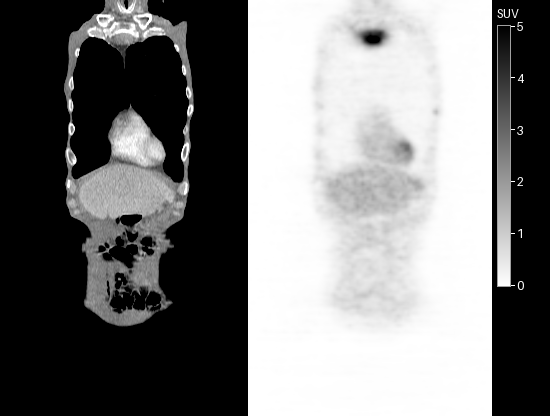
18F-FDG PET/CT, coronal view; CT on the left, PET in inverted gray scale on the right.
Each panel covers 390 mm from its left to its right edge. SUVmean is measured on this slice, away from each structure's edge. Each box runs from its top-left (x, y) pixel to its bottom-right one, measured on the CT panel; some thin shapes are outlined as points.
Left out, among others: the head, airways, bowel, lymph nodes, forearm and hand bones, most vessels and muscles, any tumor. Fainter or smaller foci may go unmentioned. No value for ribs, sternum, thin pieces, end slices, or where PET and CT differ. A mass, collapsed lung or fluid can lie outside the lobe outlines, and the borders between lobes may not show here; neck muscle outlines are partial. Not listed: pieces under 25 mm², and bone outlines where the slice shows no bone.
The plane lies in the front part of the trunk.
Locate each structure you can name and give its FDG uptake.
Liver (78, 165) to (171, 218): SUVmean about 1.3. Right middle lobe, (70, 114) to (112, 175), SUVmean about 0.2, well below the liver. The left upper lobe is at (125, 37) to (187, 181), SUVmean about 0.2, well below the liver. The right upper lobe is at (72, 37) to (127, 119), SUVmean about 0.2, well below the liver. Myocardium: (144, 137) to (166, 164). Left ventricle at (150, 142) to (161, 160). The right ventricle is at (111, 112) to (151, 166), SUVmean about 1.1, below the liver. Left clavicle (133, 13) to (150, 29): SUVmean about 0.6. The right clavicle is at (97, 15) to (113, 27), SUVmean about 0.6. Sternum at (105, 22) to (138, 42). Right ribs at (88, 28) to (94, 36) and (75, 49) to (78, 55) and (69, 77) to (73, 89) and (69, 101) to (72, 110) and (69, 124) to (74, 134) and (66, 150) to (75, 164) and (67, 180) to (68, 186). Left ribs: (149, 28) to (164, 36) and (174, 45) to (178, 50) and (181, 66) to (185, 74) and (186, 88) to (190, 96) and (187, 105) to (192, 115) and (181, 144) to (187, 160) and (184, 186) to (187, 194).
A focus of increased uptake lies at the edge of the sternum, at (112, 32) to (136, 44); peak over SUV 5, where the scale ends.